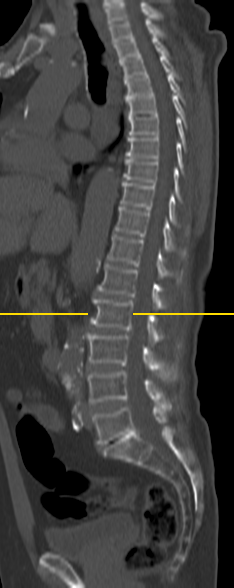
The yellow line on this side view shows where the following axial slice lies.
The line crosses the L2 vertebral body.
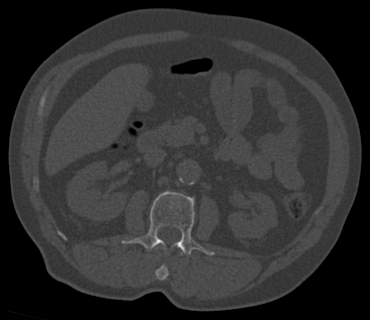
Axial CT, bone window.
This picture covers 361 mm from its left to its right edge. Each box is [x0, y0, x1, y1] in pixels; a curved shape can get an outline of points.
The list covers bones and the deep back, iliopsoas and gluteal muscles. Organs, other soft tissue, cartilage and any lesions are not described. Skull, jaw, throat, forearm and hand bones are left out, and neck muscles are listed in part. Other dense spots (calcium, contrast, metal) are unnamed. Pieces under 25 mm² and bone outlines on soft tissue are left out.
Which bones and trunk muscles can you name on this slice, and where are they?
Anatomy:
Part of L1: [156, 266, 168, 280]
L2: outline 164,192 177,192 194,199 189,235 199,246 214,254 198,249 186,254 178,246 172,246 181,240 182,233 177,226 168,224 162,224 155,232 165,245 158,243 147,249 141,243 122,243 149,232 153,201
Right rib 11: [34, 175, 38, 188]
Right rib 12: [58, 230, 65, 238]
Left paraspinal muscles: [172, 255, 254, 295]
Right paraspinal muscles: [76, 247, 157, 285]
Left psoas muscle: [198, 198, 217, 238]
Right psoas muscle: [126, 192, 145, 231]